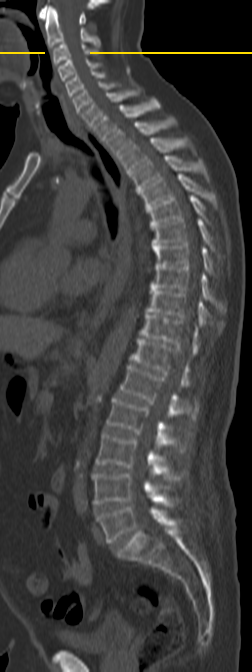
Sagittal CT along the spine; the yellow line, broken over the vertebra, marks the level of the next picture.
The line runs through the body of C3.
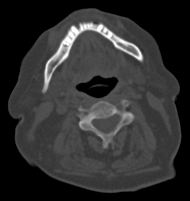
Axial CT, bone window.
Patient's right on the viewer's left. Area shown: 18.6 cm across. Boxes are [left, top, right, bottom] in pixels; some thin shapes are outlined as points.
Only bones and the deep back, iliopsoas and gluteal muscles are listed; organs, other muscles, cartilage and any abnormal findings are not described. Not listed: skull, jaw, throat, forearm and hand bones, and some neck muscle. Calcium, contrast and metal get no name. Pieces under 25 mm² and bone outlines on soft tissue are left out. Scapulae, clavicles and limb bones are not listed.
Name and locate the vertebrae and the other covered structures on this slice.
C3 vertebra at [77, 100, 133, 147] and [122, 99, 130, 107].